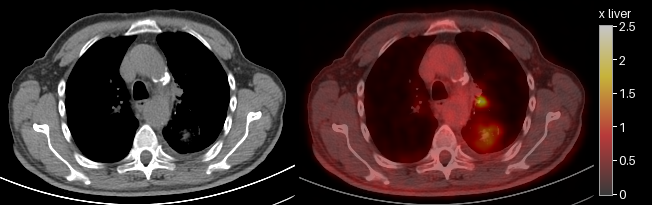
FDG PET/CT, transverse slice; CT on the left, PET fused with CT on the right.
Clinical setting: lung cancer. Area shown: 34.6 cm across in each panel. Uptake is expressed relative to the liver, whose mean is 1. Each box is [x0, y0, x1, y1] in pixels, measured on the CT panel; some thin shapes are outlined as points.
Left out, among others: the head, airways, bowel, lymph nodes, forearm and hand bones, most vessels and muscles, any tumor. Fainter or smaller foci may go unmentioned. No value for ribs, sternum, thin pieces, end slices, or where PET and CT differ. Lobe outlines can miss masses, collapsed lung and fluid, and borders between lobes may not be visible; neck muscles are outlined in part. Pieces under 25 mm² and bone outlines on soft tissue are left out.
Chest.
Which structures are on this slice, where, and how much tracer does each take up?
Anatomy and uptake:
- Lower lobe of the right lung: [116, 135, 133, 161]
- Upper lobe of the left lung: [157, 32, 229, 154]; about 0.2 x liver
- Upper lobe of the right lung: [66, 36, 137, 162]; about 0.2 x liver
- Aorta: [131, 44, 164, 76] and [144, 98, 170, 126]; about 0.7 x liver
- Left paraspinal muscles: [153, 169, 175, 180]
- Right paraspinal muscles: [120, 170, 143, 182]
- Left scapula: outline 250,112 260,112 260,116 249,122 246,136 226,160 228,167 216,167 207,172 211,164 221,161 244,136 247,116
- Right scapula: outline 34,124 47,125 51,146 73,168 85,175 88,183 81,178 69,179 67,177 70,173 69,167 50,148 47,136 34,129
- Sternum: [127, 20, 160, 34]
- Vertebrae (parts of two levels): [134, 126, 156, 147] and outline 145,147 152,147 156,158 171,163 173,168 118,171 118,167 134,161 137,148 and [144, 170, 150, 178]
- Right ribs: [80, 38, 96, 55] and [58, 81, 64, 95] and [59, 102, 64, 116] and [62, 125, 70, 141] and [124, 151, 134, 160] and [76, 155, 101, 168]
- Left ribs: [189, 31, 210, 48] and [228, 75, 234, 89] and [230, 98, 235, 110] and [224, 118, 230, 133] and [202, 143, 221, 160] and [158, 147, 173, 160]
Focal uptake in the left lung field, in or next to the upper lobe of the left lung, at [178, 96, 187, 105]: up to 2.0 x liver.